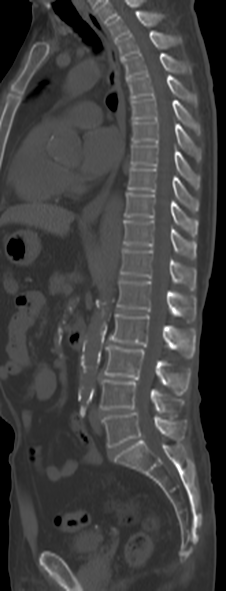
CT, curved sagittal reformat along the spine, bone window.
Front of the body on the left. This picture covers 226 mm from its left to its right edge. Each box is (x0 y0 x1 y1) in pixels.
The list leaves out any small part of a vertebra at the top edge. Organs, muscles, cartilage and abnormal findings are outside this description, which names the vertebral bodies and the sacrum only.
T1 at (97 3 113 20). T2 at (109 20 126 37). T3: (118 38 137 55). The T4 vertebra is at (124 57 146 76). The T5 vertebra is at (128 76 152 97). T6 at (132 99 157 119). T7: (133 122 158 140). T8: (130 145 158 166). T9: (129 169 155 190). T10 at (126 194 155 215). The T11 vertebra is at (124 220 154 245). The T12 vertebra is at (121 251 152 276). The L1 vertebra is at (119 281 151 309). The L2 vertebra is at (111 317 148 344). The L3 vertebra is at (107 345 143 377). L4: (101 380 135 409). L5 at (104 413 139 445). Sacrum and coccyx: (114 439 200 562).